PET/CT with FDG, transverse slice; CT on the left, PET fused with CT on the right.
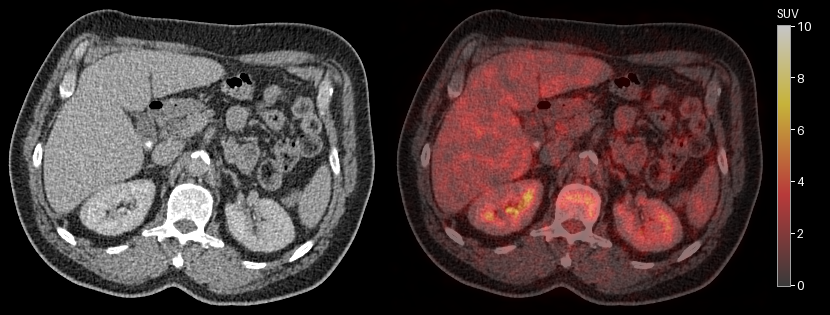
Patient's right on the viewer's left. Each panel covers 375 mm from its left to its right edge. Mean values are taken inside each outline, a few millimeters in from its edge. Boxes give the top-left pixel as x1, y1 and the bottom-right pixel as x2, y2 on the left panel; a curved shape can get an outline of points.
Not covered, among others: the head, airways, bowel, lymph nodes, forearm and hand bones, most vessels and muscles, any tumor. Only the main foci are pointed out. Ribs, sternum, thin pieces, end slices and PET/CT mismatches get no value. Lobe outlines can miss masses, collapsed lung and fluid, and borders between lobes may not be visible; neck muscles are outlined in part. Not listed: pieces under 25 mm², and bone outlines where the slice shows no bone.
The slice passes through the abdomen.
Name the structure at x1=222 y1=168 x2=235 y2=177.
Left adrenal gland.
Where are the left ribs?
At x1=330 y1=151 x2=338 y2=174 and x1=290 y1=242 x2=311 y2=261 and x1=244 y1=262 x2=264 y2=267.
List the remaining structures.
Portal and splenic vein: x1=188 y1=120 x2=206 y2=133
Right deep back muscles: x1=100 y1=240 x2=174 y2=279; SUVmean 0.8
Pancreas: x1=173 y1=101 x2=212 y2=136; SUVmean 1.4
Right kidney: x1=81 y1=180 x2=155 y2=234; SUVmean 2.9
Inferior vena cava: x1=151 y1=140 x2=181 y2=165; SUVmean 1.3
Stomach: x1=176 y1=98 x2=198 y2=111
Left deep back muscles: x1=186 y1=246 x2=246 y2=289; SUVmean 0.9
Liver: x1=44 y1=49 x2=224 y2=214; SUVmean 2.2
Right ribs: x1=59 y1=86 x2=70 y2=97 and x1=33 y1=145 x2=41 y2=167 and x1=58 y1=229 x2=75 y2=244 and x1=108 y1=246 x2=127 y2=253
Left kidney: x1=224 y1=198 x2=294 y2=251; SUVmean 2.8
Spleen: x1=298 y1=163 x2=331 y2=228; SUVmean 1.9
Aorta: x1=187 y1=152 x2=209 y2=176; SUVmean 1.7
Vertebrae (parts of two levels): x1=144 y1=185 x2=223 y2=247 and x1=173 y1=252 x2=181 y2=267; SUVmean 3.1
Increased uptake in or close to the left kidney lies at x1=271 y1=213 x2=280 y2=222 and x1=278 y1=224 x2=283 y2=231; highest among them: peak SUV 4.8 in this picture. On PET there is increased uptake at x1=95 y1=211 x2=106 y2=220 and x1=117 y1=189 x2=145 y2=219, in or next to the right kidney (brightest of these: peak SUV 6.4 in this picture).